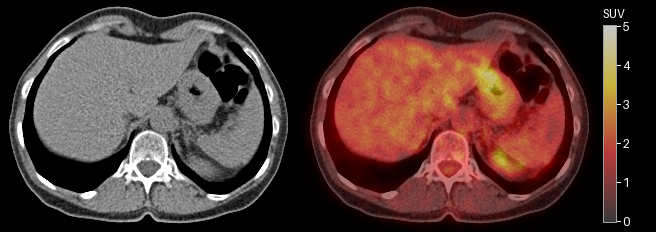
PET/CT with FDG, transverse slice; left: CT; right: fused PET/CT.
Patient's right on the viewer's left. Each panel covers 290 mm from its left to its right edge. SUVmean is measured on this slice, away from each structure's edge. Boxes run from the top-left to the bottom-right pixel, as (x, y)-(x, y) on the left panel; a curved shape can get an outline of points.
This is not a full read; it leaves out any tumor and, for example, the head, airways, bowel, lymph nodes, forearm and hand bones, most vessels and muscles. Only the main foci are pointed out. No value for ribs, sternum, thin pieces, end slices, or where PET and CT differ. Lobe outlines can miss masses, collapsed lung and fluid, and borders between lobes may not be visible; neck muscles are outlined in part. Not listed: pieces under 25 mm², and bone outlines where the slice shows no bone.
Lower chest and upper abdomen.
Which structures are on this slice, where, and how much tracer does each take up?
Structures:
Left adrenal: (184, 129)-(190, 145)
Left kidney: (190, 156)-(210, 172)
Liver: (34, 33)-(203, 160); mean SUV 2.1
Lower lobe of the left lung: outline (231, 44) (240, 47) (257, 67) (266, 92) (272, 128) (266, 155) (257, 172) (230, 191) (210, 192) (181, 171) (173, 150) (178, 159) (202, 180) (224, 183) (235, 178) (254, 159) (265, 132) (261, 90) (253, 72) (234, 52)
Lower lobe of the right lung: outline (71, 41) (56, 53) (36, 87) (32, 101) (35, 132) (30, 133) (26, 141) (33, 146) (41, 144) (54, 156) (81, 164) (107, 160) (129, 143) (115, 171) (87, 191) (65, 188) (40, 174) (28, 152) (22, 128) (31, 86) (51, 56); mean SUV 0.5
Spleen: (197, 92)-(263, 166); mean SUV 1.9
Stomach with its contents: (177, 70)-(221, 125); mean SUV 2.8
Aorta: (150, 109)-(173, 131); mean SUV 1.6
Left paraspinal muscles: (153, 184)-(207, 211); mean SUV 0.9
Right paraspinal muscles: (93, 181)-(143, 208); mean SUV 0.9
Vertebra: (125, 130)-(170, 191); mean SUV 1.8
Right ribs: (48, 40)-(67, 54) and (22, 80)-(32, 97) and (17, 124)-(23, 146) and (114, 163)-(126, 176) and (37, 175)-(55, 189) and (82, 190)-(95, 197)
Left ribs: (245, 50)-(260, 66) and (265, 86)-(272, 100) and (273, 118)-(278, 135) and (254, 160)-(267, 179) and (169, 162)-(183, 178) and (207, 195)-(226, 199)